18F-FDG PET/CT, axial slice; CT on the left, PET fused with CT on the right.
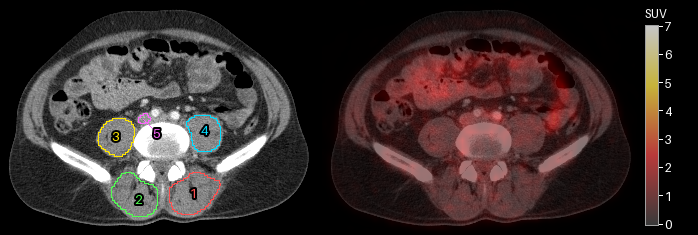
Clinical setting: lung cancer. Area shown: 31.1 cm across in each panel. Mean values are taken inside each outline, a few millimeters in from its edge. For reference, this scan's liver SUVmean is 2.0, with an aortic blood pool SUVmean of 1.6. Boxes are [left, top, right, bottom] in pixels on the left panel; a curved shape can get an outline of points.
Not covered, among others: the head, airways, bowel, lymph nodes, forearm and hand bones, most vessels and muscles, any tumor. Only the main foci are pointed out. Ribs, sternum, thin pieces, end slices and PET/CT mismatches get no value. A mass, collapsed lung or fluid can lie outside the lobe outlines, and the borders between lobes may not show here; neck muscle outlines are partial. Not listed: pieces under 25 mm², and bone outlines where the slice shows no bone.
Lower abdomen, at the iliac crests.
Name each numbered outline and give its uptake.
1: left deep back muscles, SUVmean 0.7
2: right deep back muscles, SUVmean 0.8
3: right psoas, SUVmean 0.9
4: left psoas, SUVmean 1.0
5: right common iliac vein
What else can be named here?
Left common iliac artery: [171, 110, 179, 119]
Right common iliac artery: [151, 107, 159, 116]
Left common iliac vein: [154, 113, 168, 120]
Right gluteus medius: [64, 164, 82, 174]
Left ilium: outline 262,135 267,135 267,139 253,156 222,174 217,171 221,161; SUVmean 0.9
Right ilium: outline 51,141 107,170 110,182 101,182 90,172 61,159 49,145; SUVmean 0.9
Vertebrae (parts of two levels): [134, 123, 188, 152] and [137, 161, 148, 172] and [177, 161, 185, 174] and [140, 166, 153, 180] and [169, 166, 180, 180]